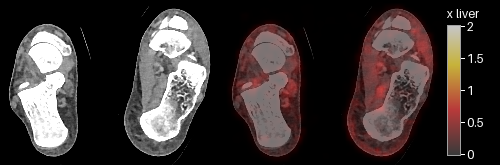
18F-FDG PET/CT, axial view; CT on the left, PET fused with CT on the right.
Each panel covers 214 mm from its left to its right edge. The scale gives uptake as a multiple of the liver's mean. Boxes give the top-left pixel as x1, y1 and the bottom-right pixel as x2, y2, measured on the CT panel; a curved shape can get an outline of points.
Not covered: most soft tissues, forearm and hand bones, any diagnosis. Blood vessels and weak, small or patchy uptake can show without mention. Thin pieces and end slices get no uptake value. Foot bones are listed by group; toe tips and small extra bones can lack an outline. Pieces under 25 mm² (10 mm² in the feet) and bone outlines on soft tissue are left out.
The slice passes through the ankles or feet.
[{"structure": "left tarsal bones", "location": "x1=140 y1=15 x2=205 y2=141", "uptake": "mean uptake 0.1 times the liver's"}, {"structure": "right tarsal bones", "location": "x1=17 y1=32 x2=68 y2=147", "uptake": "mean uptake 0.1 times the liver's"}]